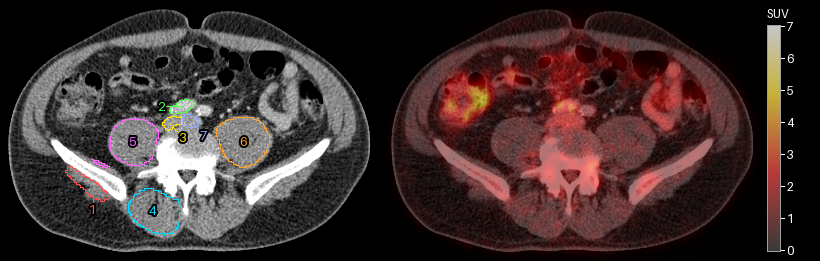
[18F]FDG PET/CT, axial slice; left: CT; right: fused PET/CT.
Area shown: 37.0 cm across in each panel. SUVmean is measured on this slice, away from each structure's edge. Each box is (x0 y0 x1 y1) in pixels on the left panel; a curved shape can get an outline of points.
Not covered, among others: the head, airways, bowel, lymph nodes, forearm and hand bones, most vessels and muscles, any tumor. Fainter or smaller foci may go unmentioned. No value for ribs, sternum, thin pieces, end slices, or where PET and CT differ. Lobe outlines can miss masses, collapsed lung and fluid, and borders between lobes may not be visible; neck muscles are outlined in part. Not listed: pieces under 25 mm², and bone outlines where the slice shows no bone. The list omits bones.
Level of the iliac crests.
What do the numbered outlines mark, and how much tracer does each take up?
1: right gluteus medius, SUVmean 0.8
2: right common iliac artery
3: right common iliac vein
4: right deep back muscles, SUVmean 0.9
5: right psoas and iliacus, SUVmean 0.8
6: left psoas, SUVmean 0.9
7: left common iliac vein
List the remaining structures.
Left common iliac artery: (196 105 210 116)
Left deep back muscles: (193 196 244 236); SUVmean 0.8
Left gluteus medius: outline 311,168 315,168 315,172 309,181 287,198 270,204 262,202 265,194 277,183; SUVmean 0.5
Further areas of uptake in the abdomen or pelvis: (91 94 102 105); peak SUV 5.3 in this picture.